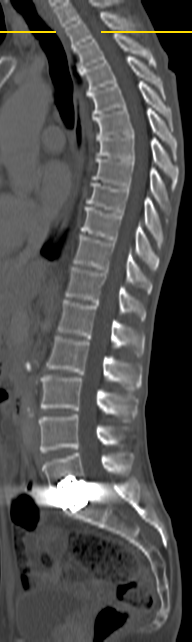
The yellow line on this side view shows where the following axial slice lies.
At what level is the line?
Level: T2.
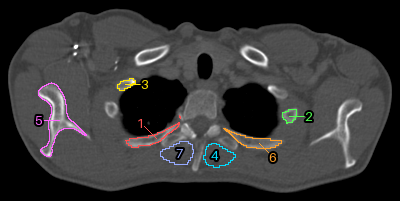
Transverse CT slice, bone window.
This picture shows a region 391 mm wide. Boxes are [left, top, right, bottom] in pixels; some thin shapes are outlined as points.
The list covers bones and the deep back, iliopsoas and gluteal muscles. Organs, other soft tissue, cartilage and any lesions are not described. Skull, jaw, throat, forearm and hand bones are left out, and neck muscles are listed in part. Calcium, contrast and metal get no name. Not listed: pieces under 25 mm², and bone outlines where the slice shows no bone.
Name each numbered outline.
1: right rib 3
2: left rib 2
3: right rib 1
4: left paraspinal muscles
5: right scapula
6: left rib 3
7: right paraspinal muscles
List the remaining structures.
T2: [183, 91, 216, 119] and [193, 144, 202, 170] and [209, 132, 219, 136]
Part of T3: outline 183,123 187,123 195,137 186,134 182,139 176,140 172,145 165,147 162,141 168,135 178,134 and [219, 137, 236, 148] and [205, 124, 219, 134]
Left rib 1: [268, 86, 287, 99]
Right rib 2: [105, 101, 118, 117]
Left clavicle: [240, 45, 268, 67]
Right clavicle: [133, 45, 168, 66]
Left scapula: outline 348,97 358,99 362,106 348,121 350,153 355,162 347,167 342,145 337,139 328,137 315,141 333,125 339,105